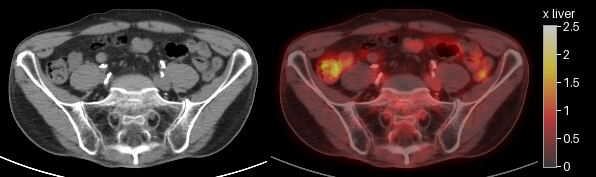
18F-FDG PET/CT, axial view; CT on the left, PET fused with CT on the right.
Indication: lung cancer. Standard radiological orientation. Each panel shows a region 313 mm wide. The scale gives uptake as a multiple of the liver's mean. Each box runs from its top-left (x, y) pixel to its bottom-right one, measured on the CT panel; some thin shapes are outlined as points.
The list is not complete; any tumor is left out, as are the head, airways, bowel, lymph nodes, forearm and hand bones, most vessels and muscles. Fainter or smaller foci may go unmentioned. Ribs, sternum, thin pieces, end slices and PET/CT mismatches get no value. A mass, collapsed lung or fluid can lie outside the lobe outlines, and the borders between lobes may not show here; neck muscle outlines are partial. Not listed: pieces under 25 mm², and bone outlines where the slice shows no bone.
Pelvic level.
On this slice:
- Left iliac artery: (159, 62) to (164, 68)
- Right iliac artery: (100, 64) to (106, 69)
- Left iliac vein: (153, 75) to (169, 89)
- Right iliac vein: (100, 72) to (106, 82)
- Left deep back muscles: (143, 150) to (160, 161)
- Right deep back muscles: (103, 147) to (130, 162)
- Left gluteus maximus: (192, 137) to (208, 149)
- Right gluteus maximus: (58, 137) to (79, 154)
- Left gluteus medius: outline (244, 72) (249, 75) (244, 87) (211, 129) (203, 136) (194, 137) (193, 129) (204, 110); mean uptake 0.3 times the liver's
- Right gluteus medius: outline (19, 72) (66, 118) (73, 129) (71, 137) (63, 135) (47, 122) (24, 92) (17, 77); mean uptake 0.3 times the liver's
- Left psoas: (165, 64) to (195, 89); mean uptake 0.4 times the liver's
- Left iliacus: outline (226, 71) (225, 79) (211, 93) (198, 100) (192, 99) (194, 94)
- Right psoas: (71, 64) to (100, 89); mean uptake 0.3 times the liver's
- Right iliacus: outline (42, 75) (56, 87) (76, 97) (76, 100) (66, 101) (59, 98) (46, 85)
- Left ilium: outline (239, 49) (248, 54) (249, 65) (201, 109) (189, 131) (187, 146) (179, 152) (174, 151) (167, 137) (183, 115) (186, 101) (201, 102) (211, 96) (227, 78) (233, 54); mean uptake 0.2 times the liver's
- Right ilium: outline (24, 51) (33, 54) (41, 80) (57, 99) (64, 103) (80, 104) (83, 116) (98, 139) (95, 153) (88, 153) (80, 146) (78, 135) (66, 113) (18, 64) (17, 57); mean uptake 0.2 times the liver's
- Sacrum: (81, 88) to (184, 163); mean uptake 0.5 times the liver's